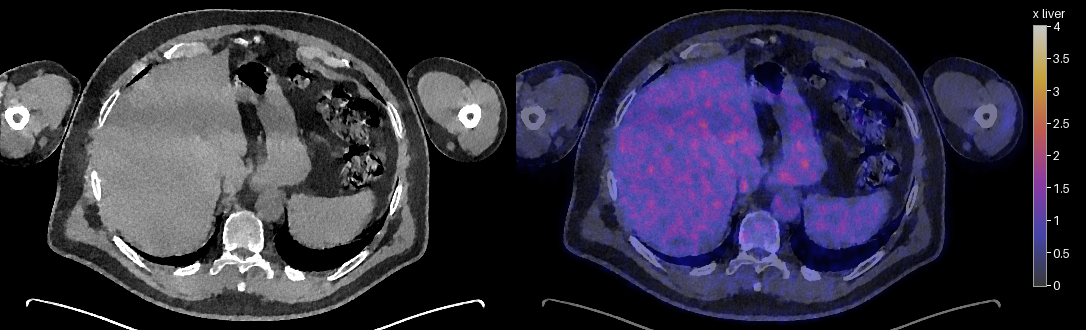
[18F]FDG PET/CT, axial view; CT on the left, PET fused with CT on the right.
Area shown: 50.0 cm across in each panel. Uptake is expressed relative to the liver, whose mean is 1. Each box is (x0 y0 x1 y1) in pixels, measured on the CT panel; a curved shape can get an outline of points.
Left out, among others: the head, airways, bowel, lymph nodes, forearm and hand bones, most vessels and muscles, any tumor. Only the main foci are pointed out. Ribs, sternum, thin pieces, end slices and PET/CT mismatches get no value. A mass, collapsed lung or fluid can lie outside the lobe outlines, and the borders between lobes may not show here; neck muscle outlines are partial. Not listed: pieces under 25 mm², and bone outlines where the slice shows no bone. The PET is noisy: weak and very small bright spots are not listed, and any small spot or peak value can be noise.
Level of the lung bases and upper abdomen.
On this slice:
Liver: (96 52 246 255); mean uptake on this slice 1.1 times the whole liver's mean
Left lower lobe: outline 384,219 383,226 357,255 324,271 302,271 293,267 276,248 275,238 282,227 286,227 292,240 305,249 321,252 363,238; mean uptake 0.3 times the liver's
Right lower lobe: outline 209,241 211,241 205,254 182,266 156,263 141,255 143,253 150,258 170,256 177,258 197,252
Spleen: (290 192 374 248); mean uptake 0.9 times the liver's
Stomach: (233 60 311 185); mean uptake 0.9 times the liver's; within 1 cm of its outline or inside it: peak uptake 2.1 times the liver's mean
Aorta: (256 195 283 221); mean uptake 1.0 times the liver's
Inferior vena cava: (217 174 229 185)
Left deep back muscles: (248 270 310 300); mean uptake 0.3 times the liver's
Right deep back muscles: (169 267 237 295); mean uptake 0.4 times the liver's
Left humerus: (459 104 481 126); mean uptake 0.2 times the liver's
Right humerus: (4 106 29 129); mean uptake 0.2 times the liver's
Vertebrae (parts of two levels): (222 212 263 251) and (210 253 272 277) and (238 284 243 291); mean uptake 0.9 times the liver's
Right ribs: (100 90 119 124) and (91 171 99 199) and (114 236 143 266) and (174 263 200 275)
Left ribs: (388 102 400 136) and (391 185 400 213) and outline 363,251 367,251 367,255 356,266 333,280 329,280 328,277 333,276 346,262 and (284 267 304 280)